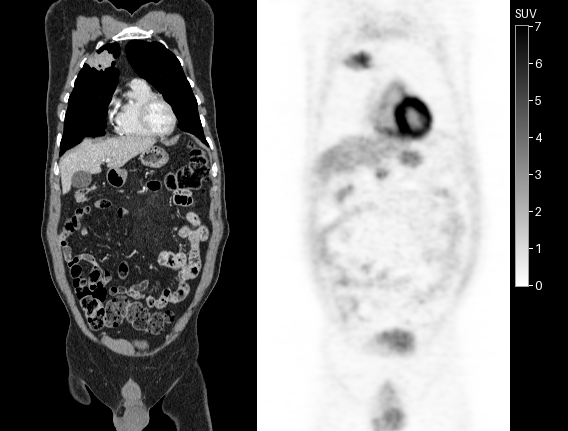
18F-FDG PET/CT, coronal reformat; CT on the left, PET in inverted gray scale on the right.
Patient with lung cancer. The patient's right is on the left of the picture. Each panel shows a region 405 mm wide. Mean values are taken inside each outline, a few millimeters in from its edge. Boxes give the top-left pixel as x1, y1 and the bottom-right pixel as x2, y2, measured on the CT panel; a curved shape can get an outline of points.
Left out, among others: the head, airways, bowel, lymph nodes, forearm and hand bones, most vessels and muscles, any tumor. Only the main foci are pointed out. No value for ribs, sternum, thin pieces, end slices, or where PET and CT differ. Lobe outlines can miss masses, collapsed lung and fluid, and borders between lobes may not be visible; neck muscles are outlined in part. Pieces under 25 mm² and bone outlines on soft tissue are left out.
The plane lies in the front part of the trunk.
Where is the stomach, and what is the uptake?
At x1=140 y1=146 x2=167 y2=167 and x1=107 y1=168 x2=126 y2=186; SUVmean 2.1, similar to the liver.
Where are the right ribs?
At x1=96 y1=41 x2=102 y2=48 and x1=80 y1=58 x2=85 y2=66 and x1=71 y1=79 x2=73 y2=86 and x1=64 y1=93 x2=68 y2=101 and x1=60 y1=110 x2=64 y2=120 and x1=57 y1=133 x2=59 y2=145 and x1=54 y1=163 x2=57 y2=173.
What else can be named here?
Pulmonary artery: x1=131 y1=78 x2=143 y2=81
Sternum: x1=113 y1=26 x2=148 y2=39
Left ribs: x1=160 y1=40 x2=167 y2=47 and x1=177 y1=56 x2=181 y2=64 and x1=187 y1=78 x2=193 y2=86 and x1=194 y1=95 x2=200 y2=103 and x1=199 y1=115 x2=204 y2=125 and x1=206 y1=136 x2=212 y2=148 and x1=212 y1=163 x2=216 y2=174
Left upper lobe: x1=126 y1=40 x2=203 y2=139; SUVmean 0.3, well below the liver
Right ventricle: x1=116 y1=82 x2=153 y2=135; SUVmean 2.8, above the liver
Right middle lobe: x1=60 y1=95 x2=109 y2=148; SUVmean 0.3, well below the liver
Portal and splenic vein: x1=105 y1=158 x2=109 y2=161
Right lower lobe: x1=60 y1=149 x2=65 y2=154
Liver: x1=60 y1=136 x2=154 y2=193; SUVmean 2.1
Myocardium: x1=140 y1=94 x2=176 y2=135; above SUV 7, the top of the scale
Left ventricle: x1=148 y1=102 x2=170 y2=130; SUVmean 4.6, well above the liver
Right atrium: x1=105 y1=93 x2=115 y2=120
Right upper lobe: x1=71 y1=63 x2=118 y2=96 and x1=97 y1=43 x2=118 y2=57; SUVmean 0.3, well below the liver
Gallbladder: x1=71 y1=170 x2=90 y2=187; SUVmean 0.8, well below the liver
Focal uptake in the chest, right of the midline, next to the right upper lobe, at x1=89 y1=51 x2=112 y2=67: peak SUV 5.8 in this picture.